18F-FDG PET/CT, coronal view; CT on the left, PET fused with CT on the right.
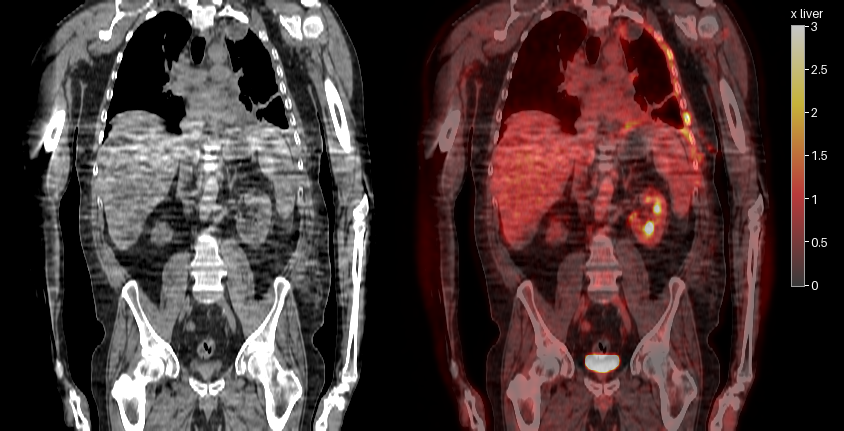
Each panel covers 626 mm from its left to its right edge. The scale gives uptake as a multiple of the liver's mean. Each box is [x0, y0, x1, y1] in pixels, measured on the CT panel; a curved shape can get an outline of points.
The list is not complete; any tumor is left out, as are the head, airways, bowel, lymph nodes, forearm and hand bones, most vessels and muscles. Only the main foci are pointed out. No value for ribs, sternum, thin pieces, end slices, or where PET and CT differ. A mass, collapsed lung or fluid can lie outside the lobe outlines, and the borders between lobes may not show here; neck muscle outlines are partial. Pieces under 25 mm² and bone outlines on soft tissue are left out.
The plane lies in the middle of the trunk.
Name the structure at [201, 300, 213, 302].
Sacrum.
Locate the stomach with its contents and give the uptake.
At [222, 128, 256, 158]; about 0.3 x liver.
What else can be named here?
Left gluteus minimus: [276, 312, 290, 361]; about 0.3 x liver
Lower lobe of the right lung: [107, 97, 183, 121] and [169, 125, 177, 130] and [104, 125, 109, 136]; about 0.5 x liver
Right gluteus minimus: [121, 309, 138, 368]; about 0.4 x liver
Pulmonary artery: [175, 69, 205, 86] and [210, 66, 228, 80]; about 0.7 x liver
Right iliac bone and acetabulum: outline 127,281 135,281 138,290 138,302 145,318 152,330 155,331 156,336 160,337 164,344 168,344 174,353 180,369 180,374 177,374 176,377 169,377 168,374 165,374 165,365 160,364 156,358 147,358 146,355 142,355 143,347 140,343 139,325 127,300 122,296 123,287; about 0.4 x liver
Right pubis: [189, 378, 206, 396]; about 0.5 x liver
Lower lobe of the left lung: [257, 109, 287, 127]
Left adrenal: [227, 169, 240, 190]
Right iliac vein: [179, 297, 189, 321]
Right iliopsoas muscle: [139, 253, 187, 339]; about 0.3 x liver
Aorta: [198, 178, 217, 221] and [207, 44, 226, 61]; about 0.8 x liver
Right femur: [112, 356, 163, 430]; about 0.4 x liver
IVC: [179, 112, 202, 221]; about 0.8 x liver
Right atrium: [187, 109, 197, 118]
Left iliac vein: outline 217,297 224,297 227,305 230,306 235,322 235,330 231,330 227,315 223,311 222,306 216,302; about 0.7 x liver
Upper lobe of the left lung: [227, 31, 277, 108] and [267, 97, 282, 108]; about 0.3 x liver
Right kidney: [151, 225, 171, 243]
Middle lobe of the right lung: [113, 81, 179, 102]; about 0.3 x liver
Upper lobe of the right lung: [116, 12, 190, 83]; about 0.3 x liver
Left pelvic bone: [209, 378, 223, 396]; about 0.5 x liver
Right humerus: [44, 109, 64, 152]; about 0.3 x liver
Right gluteus medius: [109, 303, 126, 374]; about 0.3 x liver
Liver: [98, 109, 182, 249] and [189, 144, 200, 165]; here 1.0 times the whole liver's mean
Heart muscle: [224, 97, 240, 121]
Left gluteus medius: [286, 294, 301, 361]; about 0.3 x liver
Left scapula: [275, 0, 320, 40]; about 0.3 x liver
Left humerus: [325, 78, 349, 152] and [303, 16, 322, 40] and [353, 197, 367, 221]; about 0.3 x liver
Right ribs: [146, 9, 155, 18] and [126, 31, 132, 40] and [117, 53, 121, 61] and [112, 72, 116, 80] and [107, 91, 111, 99] and [101, 109, 106, 121] and [98, 131, 103, 143] and [93, 166, 97, 174] and [98, 197, 101, 205]
Left iliac bone and acetabulum: outline 276,278 285,278 288,281 289,289 274,328 272,352 265,352 264,349 261,349 260,352 252,356 250,361 245,362 243,374 236,374 235,362 241,347 244,346 248,337 251,337 261,327 270,309 273,308; about 0.4 x liver
Left iliopsoas muscle: [222, 240, 274, 336]; about 0.3 x liver
Right scapula: outline 116,0 124,0 125,3 132,3 133,6 139,6 140,3 149,3 149,5 146,8 142,8 141,11 134,11 133,15 126,15 125,18 120,18 112,28 109,40 101,40 99,31 102,31 105,25 108,25 111,21; about 0.4 x liver
Vertebrae (parts of six levels): [213, 0, 221, 2] and [180, 0, 215, 24] and [194, 22, 207, 27] and [199, 234, 210, 239] and [192, 247, 221, 264] and [192, 272, 225, 289]; about 0.6 x liver
Spleen: [251, 125, 297, 218]; about 0.8 x liver
Left atrium: [188, 87, 227, 118]; about 0.8 x liver
Left kidney: [236, 191, 271, 246]; about 1.7 x liver
Left femur: [247, 350, 301, 430]; about 0.3 x liver
Bladder: [190, 362, 221, 377]; peak above the display maximum of 3 x liver
Left ribs: [221, 6, 247, 24] and [259, 31, 267, 40] and [272, 50, 277, 58] and [277, 66, 281, 77] and [281, 84, 285, 93] and [286, 100, 290, 108] and [290, 116, 294, 124] and [294, 131, 299, 143] and [299, 159, 302, 168] and [299, 187, 302, 196]
Increased uptake in or close to the left kidney lies at [248, 222, 258, 233] and [258, 203, 264, 211]; brightest of these: peak above the display maximum of 3 x liver.
There is a focus of increased uptake at the edge of a left rib (peak above the display maximum of 3 x liver), at [287, 112, 294, 124]. A focus of increased uptake lies in the chest, left of the midline, next to the upper lobe of the left lung and a left rib, at [267, 44, 277, 68]; up to 2.0 x liver. A focus of increased uptake lies in the chest, left of the midline, next to the lower lobe of the left lung, at [285, 128, 289, 130]; up to 1.7 x liver. Focal uptake in the chest, left of the midline, next to the upper lobe of the left lung and a left rib, at [280, 94, 282, 96]: up to 1.4 x liver.